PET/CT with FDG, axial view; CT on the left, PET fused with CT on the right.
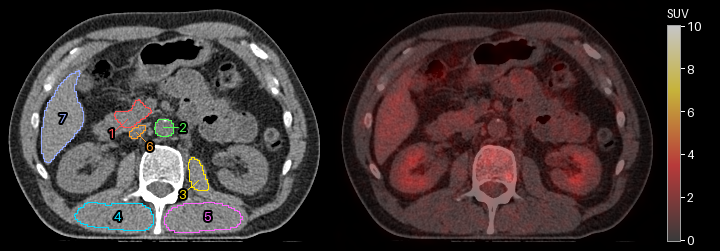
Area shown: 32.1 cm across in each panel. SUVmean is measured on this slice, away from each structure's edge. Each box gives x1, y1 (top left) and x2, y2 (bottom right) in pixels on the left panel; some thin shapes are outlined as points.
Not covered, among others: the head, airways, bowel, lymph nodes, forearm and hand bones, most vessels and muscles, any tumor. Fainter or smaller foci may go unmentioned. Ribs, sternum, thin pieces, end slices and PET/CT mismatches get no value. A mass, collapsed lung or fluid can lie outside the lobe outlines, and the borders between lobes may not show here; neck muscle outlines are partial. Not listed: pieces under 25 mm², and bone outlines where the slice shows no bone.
The slice passes through the abdomen.
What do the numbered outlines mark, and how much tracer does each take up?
1: pancreas, SUVmean about 1.6
2: aorta, SUVmean about 1.3
3: left psoas, SUVmean about 0.7
4: right deep back muscles, SUVmean about 0.7
5: left deep back muscles, SUVmean about 0.7
6: inferior vena cava
7: liver, SUVmean about 1.8
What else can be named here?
Gallbladder: x1=77 y1=74 x2=91 y2=90
Left kidney: x1=218 y1=145 x2=267 y2=195; SUVmean about 1.8
Right kidney: x1=57 y1=142 x2=114 y2=192; SUVmean about 2.1
Stomach: x1=134 y1=37 x2=210 y2=81; SUVmean about 0.6
Right psoas: x1=118 y1=154 x2=134 y2=187; SUVmean about 1.1
Vertebra: x1=133 y1=146 x2=184 y2=234; SUVmean about 2.2
Right ribs: x1=44 y1=85 x2=50 y2=89 and x1=32 y1=113 x2=39 y2=126 and x1=37 y1=163 x2=46 y2=176
Left ribs: x1=283 y1=111 x2=291 y2=126 and x1=283 y1=160 x2=290 y2=173